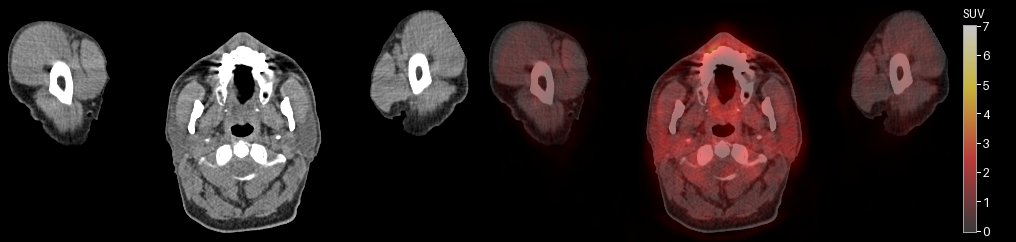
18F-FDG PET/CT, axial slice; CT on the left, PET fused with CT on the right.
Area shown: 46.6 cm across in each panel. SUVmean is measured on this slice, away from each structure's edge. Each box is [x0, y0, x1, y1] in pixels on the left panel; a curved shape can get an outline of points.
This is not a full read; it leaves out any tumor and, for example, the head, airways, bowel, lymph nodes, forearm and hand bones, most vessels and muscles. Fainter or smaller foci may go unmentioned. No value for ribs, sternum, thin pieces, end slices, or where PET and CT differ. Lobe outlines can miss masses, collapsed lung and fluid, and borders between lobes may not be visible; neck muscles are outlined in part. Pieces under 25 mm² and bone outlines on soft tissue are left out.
Level of the upper cervical spine.
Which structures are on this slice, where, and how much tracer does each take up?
On this slice:
Left humerus: [409, 52, 430, 94]; SUVmean 0.9
Right humerus: [50, 61, 72, 104]; SUVmean 0.8
Cervical vertebrae (parts of two levels): [216, 145, 231, 164] and [252, 145, 266, 162] and [235, 145, 248, 156] and [267, 154, 285, 164] and [239, 176, 252, 179]
There is a focus of increased uptake at the level of the upper neck, over 4 cm in front of the spine (peak SUV 3.7 in this picture), at [224, 45, 238, 55].